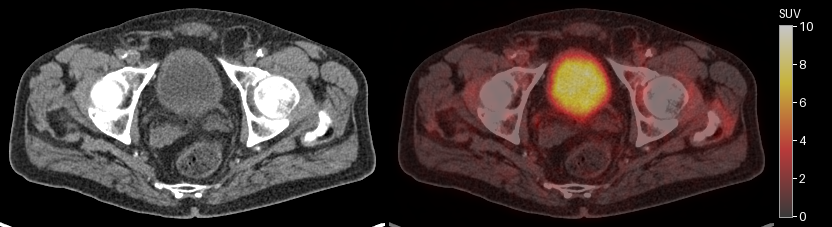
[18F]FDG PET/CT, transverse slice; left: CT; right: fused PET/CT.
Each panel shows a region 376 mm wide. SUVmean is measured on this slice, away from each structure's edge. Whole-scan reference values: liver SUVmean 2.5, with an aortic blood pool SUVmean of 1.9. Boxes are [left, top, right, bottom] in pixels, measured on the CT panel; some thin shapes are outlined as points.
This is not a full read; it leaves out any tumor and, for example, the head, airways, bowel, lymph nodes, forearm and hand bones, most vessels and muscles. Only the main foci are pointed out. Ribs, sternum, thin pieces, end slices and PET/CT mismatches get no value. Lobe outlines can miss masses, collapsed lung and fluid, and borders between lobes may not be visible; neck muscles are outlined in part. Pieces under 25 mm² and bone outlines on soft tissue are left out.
Pelvic level.
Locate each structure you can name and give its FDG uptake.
Anatomy and uptake:
Urinary bladder: [156, 49, 221, 106]; peak SUV 8.9 in this picture
Left femoral artery: [258, 47, 266, 56]
Right external iliac or femoral artery: [115, 48, 126, 58]
Left femoral vein: [244, 51, 257, 64]
Right external iliac or femoral vein: [126, 53, 137, 64]
Left gluteus maximus: outline 343,144 351,144 354,155 340,169 281,181 238,198 215,196 216,191 233,177 255,170 270,160 317,153; SUVmean about 0.7
Right gluteus maximus: outline 38,142 66,148 82,156 101,157 126,168 161,191 165,200 144,200 77,173 39,166 32,158 32,148; SUVmean about 0.8
Right gluteus medius: [29, 93, 69, 141]; SUVmean about 1.0
Right gluteus minimus: [61, 104, 92, 127]
Left iliopsoas: [262, 48, 308, 73]; SUVmean about 1.0
Right iliopsoas: [70, 50, 117, 69]; SUVmean about 0.9
Left ilium, acetabulum and superior pubic ramus: outline 218,57 239,67 266,71 258,88 258,99 269,113 282,114 288,120 280,132 247,146 249,125 241,91 227,75; SUVmean about 1.4
Right hip bone around the acetabulum: [92, 64, 157, 144]; SUVmean about 1.1
Sacrum: [155, 184, 205, 196]
Left femur: [253, 75, 300, 119] and [304, 110, 331, 141]; SUVmean about 0.6
Right femur: [88, 78, 123, 111]